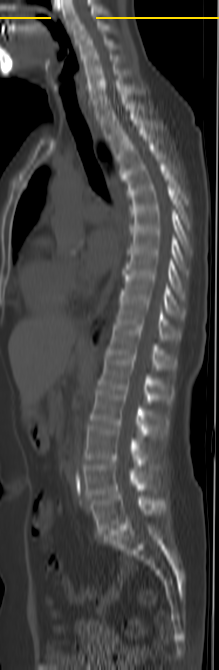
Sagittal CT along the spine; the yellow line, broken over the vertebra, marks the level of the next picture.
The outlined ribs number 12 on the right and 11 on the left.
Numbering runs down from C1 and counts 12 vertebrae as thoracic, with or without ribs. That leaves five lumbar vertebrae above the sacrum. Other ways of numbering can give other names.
The line runs through the body of C2.
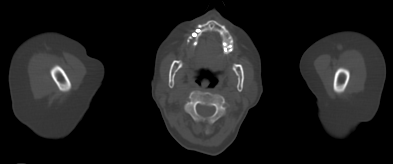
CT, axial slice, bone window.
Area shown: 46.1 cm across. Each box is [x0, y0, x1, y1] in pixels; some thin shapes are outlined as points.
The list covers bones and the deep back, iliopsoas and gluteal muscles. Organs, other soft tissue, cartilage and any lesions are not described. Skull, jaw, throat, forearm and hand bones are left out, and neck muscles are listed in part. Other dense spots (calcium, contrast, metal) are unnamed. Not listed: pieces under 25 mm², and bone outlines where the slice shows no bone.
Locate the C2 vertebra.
At [184, 92, 228, 123].
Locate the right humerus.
At [50, 64, 70, 90].
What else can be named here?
Left humerus: [333, 66, 349, 92]